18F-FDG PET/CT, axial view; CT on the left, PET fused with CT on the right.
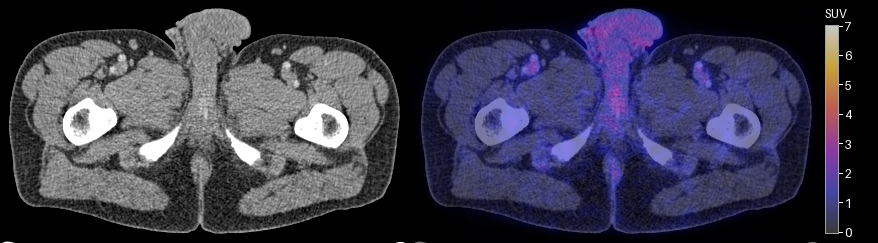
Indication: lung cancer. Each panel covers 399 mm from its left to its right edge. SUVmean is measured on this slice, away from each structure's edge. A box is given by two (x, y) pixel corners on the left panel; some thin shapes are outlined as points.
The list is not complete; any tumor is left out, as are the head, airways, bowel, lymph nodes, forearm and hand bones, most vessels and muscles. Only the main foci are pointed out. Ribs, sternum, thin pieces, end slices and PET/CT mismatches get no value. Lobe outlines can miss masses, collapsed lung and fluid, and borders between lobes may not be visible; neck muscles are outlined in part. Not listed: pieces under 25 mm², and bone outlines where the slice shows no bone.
Pelvis.
Left gluteus maximus (244, 165)-(361, 213): mean SUV 0.6. Right gluteus maximus, (47, 156)-(163, 207), mean SUV 0.6. Left ischiopubic ramus and ischium at outline (227, 128) (236, 139) (258, 151) (258, 158) (252, 164) (242, 159) (231, 146). Right ischiopubic ramus and ischium, (141, 127)-(178, 159), mean SUV 1.3. The left femur is at (295, 103)-(348, 147), mean SUV 1.0. Right femur (63, 98)-(115, 145): mean SUV 1.1.